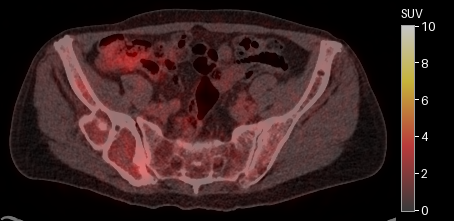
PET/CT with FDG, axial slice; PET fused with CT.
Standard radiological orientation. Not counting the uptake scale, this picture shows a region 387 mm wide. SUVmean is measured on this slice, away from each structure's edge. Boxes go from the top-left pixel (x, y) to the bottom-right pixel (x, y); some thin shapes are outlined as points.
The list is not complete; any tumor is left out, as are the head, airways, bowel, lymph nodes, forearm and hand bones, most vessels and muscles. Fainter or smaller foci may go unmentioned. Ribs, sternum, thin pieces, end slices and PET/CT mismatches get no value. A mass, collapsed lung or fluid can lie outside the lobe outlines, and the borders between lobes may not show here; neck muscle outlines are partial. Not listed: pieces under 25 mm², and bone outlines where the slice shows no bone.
Pelvis.
Anatomy and uptake:
Left iliac artery: (250, 105) to (258, 113)
Right iliac artery: (150, 102) to (155, 107)
Left iliac vein: (231, 105) to (250, 121); SUVmean about 1.5
Right iliac vein: (150, 103) to (167, 114)
Left deep back muscles: (205, 185) to (227, 193)
Right deep back muscles: (164, 179) to (190, 193); SUVmean about 0.7
Left gluteus maximus: outline (330, 148) (340, 151) (327, 164) (262, 187) (261, 183) (281, 163); SUVmean about 0.6
Right gluteus maximus: outline (50, 143) (84, 146) (114, 176) (144, 190) (117, 187) (83, 168) (68, 164) (51, 153); SUVmean about 0.7
Left gluteus medius: outline (344, 71) (352, 74) (357, 86) (352, 127) (337, 138) (316, 142) (294, 155) (281, 158) (282, 148) (296, 129) (333, 96); SUVmean about 0.7
Right gluteus medius: (34, 74) to (81, 145); SUVmean about 0.7
Left gluteus minimus: (307, 74) to (335, 113)
Right gluteus minimus: outline (53, 59) (60, 60) (64, 76) (83, 103) (86, 113) (77, 113) (68, 101) (54, 73); SUVmean about 0.9
Left iliopsoas: (250, 49) to (318, 114); SUVmean about 0.8
Right iliopsoas: (82, 63) to (150, 110); SUVmean about 1.0
Left ilium: outline (322, 40) (341, 46) (330, 62) (323, 91) (298, 117) (264, 175) (244, 187) (245, 171) (261, 133) (259, 125) (270, 117) (283, 115) (299, 101) (315, 71); SUVmean about 1.4
Right ilium: outline (65, 35) (72, 39) (70, 44) (76, 61) (96, 96) (135, 122) (146, 159) (144, 168) (152, 181) (140, 185) (128, 181) (105, 161) (102, 151) (94, 148) (82, 131) (79, 123) (91, 111) (71, 87) (64, 62) (54, 47) (54, 43); SUVmean about 1.8
Sacrum: (138, 119) to (260, 193); SUVmean about 1.5